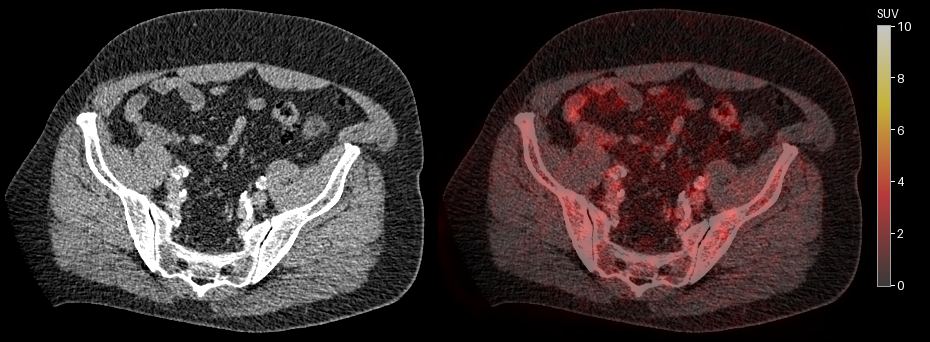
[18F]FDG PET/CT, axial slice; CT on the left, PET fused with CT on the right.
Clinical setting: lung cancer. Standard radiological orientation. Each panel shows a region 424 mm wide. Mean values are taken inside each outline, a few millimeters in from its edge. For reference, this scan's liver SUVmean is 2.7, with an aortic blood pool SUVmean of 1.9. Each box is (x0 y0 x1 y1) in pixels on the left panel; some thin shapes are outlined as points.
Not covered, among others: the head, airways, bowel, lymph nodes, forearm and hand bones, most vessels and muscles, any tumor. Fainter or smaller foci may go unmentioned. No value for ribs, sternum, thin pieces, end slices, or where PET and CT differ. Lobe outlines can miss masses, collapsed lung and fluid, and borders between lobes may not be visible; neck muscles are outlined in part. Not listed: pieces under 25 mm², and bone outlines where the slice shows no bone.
Pelvis.
The left iliac artery is at (257 176 267 188). Right iliac artery at (169 166 188 178). Left iliac vein at (252 192 267 206). The right iliac vein is at (166 178 180 191). Left deep back muscles: (214 287 231 302). Right deep back muscles, (166 278 193 295), SUVmean 0.8. Left gluteus maximus, (244 252 373 311), SUVmean 0.7. The right gluteus maximus is at (49 224 157 297), SUVmean 0.4. Left gluteus medius outline 374,170 379,173 382,183 376,234 365,242 330,254 291,262 292,253 312,232 351,208 369,173: SUVmean 0.8. The right gluteus medius is at (51 149 128 242), SUVmean 0.8. Left gluteus minimus outline 357,158 364,163 365,177 353,202 319,225 309,226 312,219 330,209 343,194 349,167: SUVmean 1.0. Right gluteus minimus outline 74,132 79,133 86,165 114,198 84,185 75,174 69,160: SUVmean 1.0. Left iliopsoas (266 143 345 209): SUVmean 1.1. Right iliopsoas, (98 129 170 191), SUVmean 1.1. Left ilium, outline 345,144 356,146 359,154 348,167 339,198 330,208 304,223 276,265 259,280 254,280 260,247 268,237 272,218 308,203 324,188 332,172 345,158, SUVmean 2.2. Right ilium outline 86,112 96,115 94,123 106,166 126,186 145,196 150,204 148,214 153,223 151,266 144,262 135,246 120,196 101,182 87,162 83,130 77,123 78,115: SUVmean 2.0. The sacrum is at outline 152,206 162,210 171,221 176,219 177,226 172,226 168,233 172,243 203,255 242,252 246,242 243,232 267,223 268,229 259,243 250,282 242,286 221,283 200,297 182,277 164,277 155,268 157,227, SUVmean 1.7.